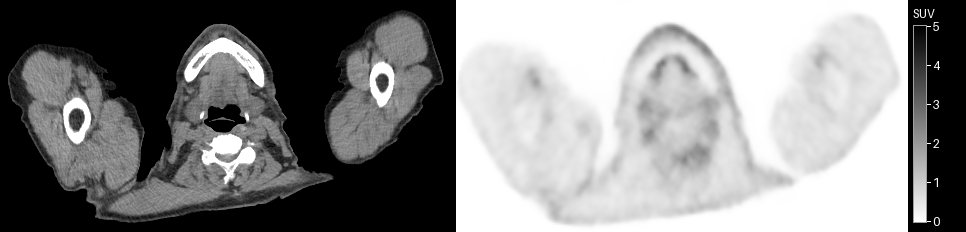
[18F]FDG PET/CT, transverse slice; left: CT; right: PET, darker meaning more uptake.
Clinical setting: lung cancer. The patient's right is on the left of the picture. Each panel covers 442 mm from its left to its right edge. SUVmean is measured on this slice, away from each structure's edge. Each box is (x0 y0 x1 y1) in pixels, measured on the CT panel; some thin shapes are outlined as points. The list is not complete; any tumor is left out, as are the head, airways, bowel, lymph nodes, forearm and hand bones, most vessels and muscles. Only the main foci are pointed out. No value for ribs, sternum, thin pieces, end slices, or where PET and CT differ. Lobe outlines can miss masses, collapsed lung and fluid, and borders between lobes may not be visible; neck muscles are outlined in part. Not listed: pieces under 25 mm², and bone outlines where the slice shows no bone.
Level of the middle cervical spine.
The left humerus is at (370 60 393 105), SUVmean 0.5. Right humerus (64 97 89 143): SUVmean 0.5. Cervical vertebrae (parts of two levels) at (216 135 236 151) and outline 214,139 225,151 213,153 222,163 234,162 248,147 252,149 253,154 245,155 228,166 214,161 204,163 203,151 210,152 213,149 211,144 and (235 139 240 151) and (239 155 253 162) and (224 164 236 181).